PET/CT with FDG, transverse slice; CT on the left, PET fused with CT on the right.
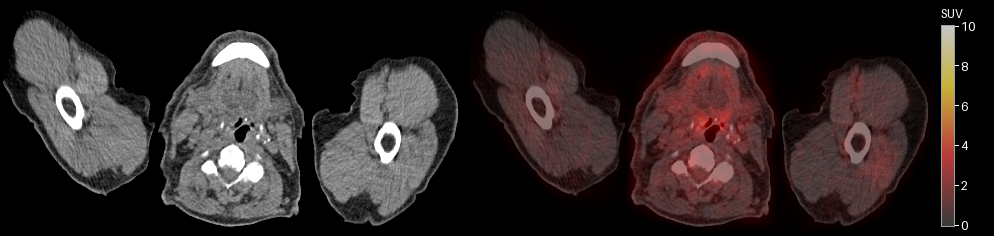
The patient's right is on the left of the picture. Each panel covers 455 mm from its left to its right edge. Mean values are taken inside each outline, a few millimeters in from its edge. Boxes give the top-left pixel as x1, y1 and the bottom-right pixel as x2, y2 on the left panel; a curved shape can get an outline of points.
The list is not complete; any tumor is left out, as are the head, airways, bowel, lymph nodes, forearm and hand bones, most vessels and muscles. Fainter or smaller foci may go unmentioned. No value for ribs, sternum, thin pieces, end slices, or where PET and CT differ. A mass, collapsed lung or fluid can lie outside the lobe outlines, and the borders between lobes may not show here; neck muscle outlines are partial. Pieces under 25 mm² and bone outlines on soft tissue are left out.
Level of the middle cervical spine.
Anatomy and uptake:
- Left humerus: x1=375 y1=123 x2=399 y2=164; SUVmean 0.8
- Right humerus: x1=56 y1=86 x2=84 y2=130; SUVmean 0.8
- Cervical vertebrae (parts of two levels): x1=220 y1=145 x2=242 y2=166 and x1=201 y1=161 x2=216 y2=172 and x1=237 y1=161 x2=243 y2=169 and outline 252,162 256,162 262,167 262,175 256,181 252,181 247,175 244,175 230,186 226,186 226,184 236,181 244,171 244,168 247,168; SUVmean 1.5
There is a focus of increased uptake at the level of the middle of the neck, near the midline, in front of the spine (peak SUV 4.1 in this picture), at x1=229 y1=117 x2=236 y2=127.